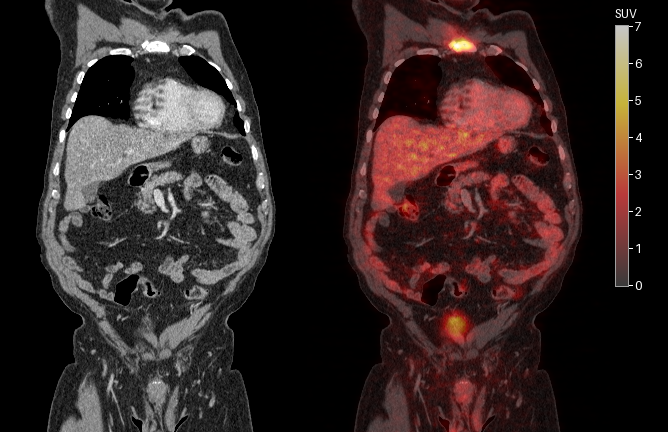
FDG PET/CT, coronal reformat; left: CT; right: fused PET/CT.
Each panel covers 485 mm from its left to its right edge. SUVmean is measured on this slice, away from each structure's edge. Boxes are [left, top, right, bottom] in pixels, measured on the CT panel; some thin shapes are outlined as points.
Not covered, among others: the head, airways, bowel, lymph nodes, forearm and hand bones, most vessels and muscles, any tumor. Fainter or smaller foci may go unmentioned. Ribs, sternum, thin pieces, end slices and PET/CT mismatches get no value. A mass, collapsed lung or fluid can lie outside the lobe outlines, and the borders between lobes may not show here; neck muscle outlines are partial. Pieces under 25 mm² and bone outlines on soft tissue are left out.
The plane lies in the front part of the trunk.
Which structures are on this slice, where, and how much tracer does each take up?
| Structure | Location | Uptake |
|---|---|---|
| gallbladder | [82, 181, 100, 201] | SUVmean 0.7, well below the liver |
| liver | [63, 114, 193, 210] | SUVmean 2.4 |
| right middle lobe | [69, 79, 129, 124] | SUVmean 0.5, well below the liver |
| left upper lobe | outline 180,56 198,56 216,69 225,81 225,85 236,105 229,102 222,93 197,82 179,61 and [234, 112, 244, 133] | SUVmean 0.3, well below the liver |
| right upper lobe | [83, 54, 133, 83] | SUVmean 0.4, well below the liver |
| pancreas | outline 166,171 176,171 181,177 172,182 154,187 151,191 151,197 155,209 151,213 144,213 134,203 134,201 138,200 137,196 141,192 141,187 152,176 159,176 | SUVmean 1.4, below the liver |
| stomach | [191, 135, 208, 153] and [143, 163, 168, 173] | SUVmean 2.0, below the liver |
| myocardium | [182, 88, 225, 128] | SUVmean 1.7, below the liver |
| right atrium | [130, 93, 150, 125] | SUVmean 1.5, below the liver |
| left ventricle | [195, 95, 220, 122] | SUVmean 1.8, below the liver |
| right ventricle | [146, 79, 196, 132] | SUVmean 1.8, below the liver |
| portal and splenic vein | [127, 150, 133, 154] | - |
| sternum | [146, 41, 168, 51] | - |
| right ribs | [109, 48, 127, 53] and [87, 59, 96, 65] and [77, 71, 83, 82] and [71, 92, 76, 100] and [66, 108, 70, 117] and [59, 129, 64, 141] and [54, 163, 58, 173] and [52, 189, 54, 193] | - |
| left ribs | [183, 45, 194, 53] and [210, 62, 220, 70] and [226, 79, 231, 87] and [237, 99, 240, 109] and [244, 120, 249, 130] and [252, 144, 256, 158] | - |
There is a focus of increased uptake at the edge of the sternum (peak SUV 6.8 in this picture), at [141, 37, 164, 50].
There is also increased uptake at [143, 317, 154, 325] (peak SUV 4.5 in this picture).